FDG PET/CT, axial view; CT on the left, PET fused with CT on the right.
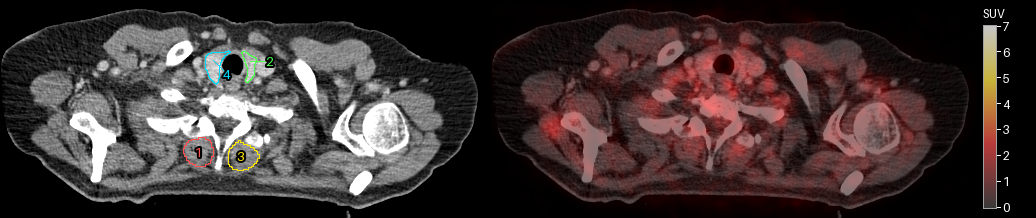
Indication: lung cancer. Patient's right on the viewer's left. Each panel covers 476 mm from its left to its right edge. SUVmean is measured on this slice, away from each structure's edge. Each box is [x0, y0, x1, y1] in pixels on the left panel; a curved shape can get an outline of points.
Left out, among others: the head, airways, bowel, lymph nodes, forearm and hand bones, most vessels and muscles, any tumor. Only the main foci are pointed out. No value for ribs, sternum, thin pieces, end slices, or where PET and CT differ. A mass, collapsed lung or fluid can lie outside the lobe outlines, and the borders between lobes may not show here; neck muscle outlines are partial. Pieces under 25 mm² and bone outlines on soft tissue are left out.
The slice passes through the thoracic inlet.
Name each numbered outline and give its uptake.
1: right deep back muscles, SUVmean about 1.1
2: left thyroid lobe
3: left deep back muscles, SUVmean about 1.2
4: right thyroid lobe, SUVmean about 1.7
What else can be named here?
Left clavicle: outline 298,59 308,66 313,75 318,108 292,66; SUVmean about 0.7
Right clavicle: [166, 41, 193, 65]; SUVmean about 0.9
Left humerus: [362, 102, 408, 154]; SUVmean about 0.8
Left scapula: outline 352,105 347,127 352,134 361,134 376,154 358,155 332,137 339,118 and [350, 171, 372, 194]; SUVmean about 1.0
Right scapula: outline 81,111 88,112 101,126 116,132 115,142 106,149 98,181 91,179 93,142 86,133 70,124 72,116; SUVmean about 1.0
Vertebrae (parts of two levels): outline 223,96 240,102 250,122 250,129 232,139 225,150 224,142 241,120 209,112 215,100 and [184, 117, 213, 136] and [209, 128, 220, 149] and [246, 133, 262, 146] and [215, 156, 222, 167]; SUVmean about 1.9
Right ribs: [161, 90, 183, 101] and [147, 116, 198, 132]
Left ribs: [250, 105, 291, 121] and [260, 135, 269, 141]